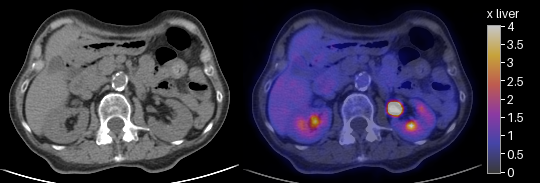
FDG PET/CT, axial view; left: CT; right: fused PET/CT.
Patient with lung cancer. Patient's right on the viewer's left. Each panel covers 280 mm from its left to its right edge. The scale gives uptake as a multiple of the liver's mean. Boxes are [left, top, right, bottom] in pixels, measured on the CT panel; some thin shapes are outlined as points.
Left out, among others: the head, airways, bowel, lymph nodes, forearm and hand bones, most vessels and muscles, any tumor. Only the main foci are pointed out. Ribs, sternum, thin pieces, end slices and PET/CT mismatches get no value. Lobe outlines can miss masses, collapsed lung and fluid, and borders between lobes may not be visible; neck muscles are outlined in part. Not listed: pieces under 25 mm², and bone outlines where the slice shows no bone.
The slice passes through the abdomen.
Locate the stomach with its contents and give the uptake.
At [88, 39, 147, 54]; about 0.6 x liver.
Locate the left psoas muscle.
At [134, 101, 142, 122].
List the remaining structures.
Right ribs: [21, 81, 27, 91] and [23, 122, 29, 130] and [53, 145, 62, 149]
Right paraspinal muscles: [65, 142, 113, 162]; about 0.3 x liver
Gallbladder: [46, 57, 63, 71]
Right kidney: [43, 107, 89, 143]; about 1.4 x liver
Aorta: [111, 72, 127, 88]; about 0.8 x liver
Left paraspinal muscles: [126, 134, 166, 159]; about 0.3 x liver
Left kidney: [148, 99, 192, 139]; about 1.4 x liver
Vertebrae (parts of two levels): [96, 94, 147, 144] and [123, 134, 128, 140] and [104, 135, 110, 143] and [115, 156, 121, 160]; about 0.7 x liver
Left ribs: [206, 68, 212, 74] and [217, 91, 221, 101] and [205, 123, 211, 132] and [173, 141, 182, 144]
IVC: [87, 75, 105, 90]
Right psoas muscle: [91, 112, 97, 128]
Pancreas: [78, 54, 117, 84]; about 0.6 x liver
Liver: outline 66,26 72,26 77,29 81,34 95,36 99,39 95,40 94,42 88,42 81,35 79,35 77,38 77,42 71,51 67,54 60,54 59,56 51,57 45,63 46,69 50,72 59,71 62,73 65,87 68,90 68,97 62,106 55,108 49,114 49,116 46,118 42,133 37,134 34,133 27,121 26,96 29,86 31,85 34,77 45,66 45,48 47,40 54,32; mean uptake on this slice 1.0 times the whole liver's mean
Increased uptake in or close to the left kidney lies at [143, 100, 160, 116] and [163, 120, 173, 130]; highest among them: peak above the display maximum of 4 x liver. Increased uptake in or close to the right kidney lies at [56, 121, 61, 129] and [67, 115, 78, 128]; highest among them: up to 3.6 x liver.